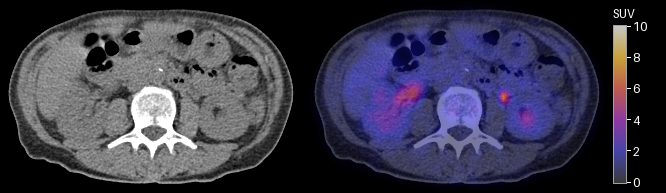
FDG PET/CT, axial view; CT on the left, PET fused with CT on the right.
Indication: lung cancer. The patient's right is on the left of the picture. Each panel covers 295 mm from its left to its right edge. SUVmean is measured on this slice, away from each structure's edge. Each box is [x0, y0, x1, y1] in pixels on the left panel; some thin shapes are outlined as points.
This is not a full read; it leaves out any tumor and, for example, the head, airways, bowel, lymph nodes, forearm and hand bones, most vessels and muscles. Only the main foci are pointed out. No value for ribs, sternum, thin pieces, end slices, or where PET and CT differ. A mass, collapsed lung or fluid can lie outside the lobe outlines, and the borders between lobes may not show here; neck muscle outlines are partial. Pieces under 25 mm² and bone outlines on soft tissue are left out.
The slice passes through the abdomen.
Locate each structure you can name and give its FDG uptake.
Structures:
- Left kidney: [200, 97, 247, 139]; SUVmean about 2.0
- Right kidney: [57, 83, 99, 135]; SUVmean about 2.6
- Liver: [37, 36, 85, 118] and [143, 22, 184, 33] and [96, 25, 122, 35]; SUVmean about 1.7
- Pancreas: [120, 57, 142, 70]
- Stomach: [140, 28, 228, 64]; SUVmean about 1.3
- Aorta: [149, 68, 164, 82]
- Inferior vena cava: [128, 76, 144, 88]
- Left deep back muscles: [157, 146, 222, 175]; SUVmean about 0.7
- Right deep back muscles: [82, 146, 148, 176]; SUVmean about 0.8
- Left psoas: [179, 97, 198, 135]; SUVmean about 0.8
- Right psoas: [105, 99, 127, 131]; SUVmean about 1.0
- Vertebra: outline 143,88 171,92 175,100 171,128 195,143 196,147 176,141 171,145 171,152 163,141 151,156 151,149 144,142 139,142 136,148 131,141 109,147 109,143 136,128 131,103; SUVmean about 2.0
There is increased uptake at [90, 86, 113, 102] and [194, 91, 202, 102] (highest among them: peak SUV 6.8 in this picture).